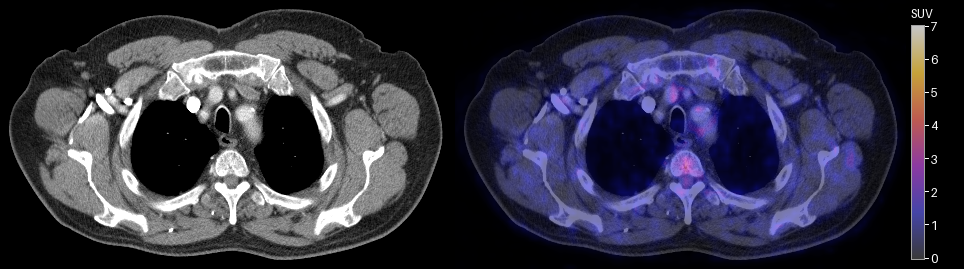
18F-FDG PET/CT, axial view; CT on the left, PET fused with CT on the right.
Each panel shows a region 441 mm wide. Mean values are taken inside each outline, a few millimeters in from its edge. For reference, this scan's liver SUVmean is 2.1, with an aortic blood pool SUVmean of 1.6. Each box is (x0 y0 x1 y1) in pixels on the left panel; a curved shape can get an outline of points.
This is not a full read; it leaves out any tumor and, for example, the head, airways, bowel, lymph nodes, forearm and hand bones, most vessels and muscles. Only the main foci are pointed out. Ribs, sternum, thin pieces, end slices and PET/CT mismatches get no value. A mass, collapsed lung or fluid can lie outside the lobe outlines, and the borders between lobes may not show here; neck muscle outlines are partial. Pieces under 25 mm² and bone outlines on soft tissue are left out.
The slice passes through the chest.
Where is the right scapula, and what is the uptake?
Outline 71,147 91,155 91,180 99,194 115,207 142,215 145,230 131,220 124,219 111,226 95,218 103,212 103,204 88,181 85,167 69,155; SUVmean 1.0.
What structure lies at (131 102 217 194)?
Right upper lobe, SUVmean 0.4, well below the liver.
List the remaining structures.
Sternum: (190 51 258 78)
Left scapula: outline 380,147 383,153 370,164 366,189 352,207 358,220 348,226 331,222 317,232 316,223 322,211 349,202 364,188 363,153; SUVmean 1.0
Left deep back muscles: (238 195 269 221); SUVmean 0.8
Left ribs: (272 70 292 96) and (311 95 331 141) and (321 165 335 190) and outline 257,183 278,194 298,200 309,200 309,204 291,208 270,202 266,200
Right clavicle: (193 75 202 83)
Left upper lobe: (256 97 321 193); SUVmean 0.5, well below the liver
Vertebrae (parts of two levels): (216 151 247 176) and outline 216,183 221,183 227,189 235,189 247,183 249,185 235,203 234,224 230,222 230,205 224,195 216,190 and (253 192 263 204); SUVmean 2.1
Right ribs: (159 65 177 94) and (121 102 140 145) and (124 171 138 193) and outline 200,186 203,188 193,202 170,210 156,207 159,203 169,202
Right deep back muscles: (195 195 227 222); SUVmean 0.8